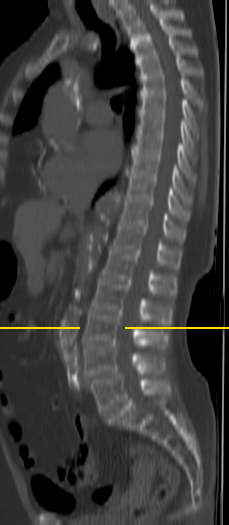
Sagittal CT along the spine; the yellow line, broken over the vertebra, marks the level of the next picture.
The line runs through the body of L3.
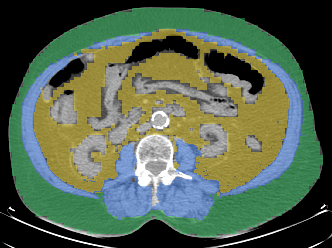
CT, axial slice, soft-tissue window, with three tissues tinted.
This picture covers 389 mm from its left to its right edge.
Tissue areas on this L3 slice:
Blue: skeletal muscle, 142 cm²
Yellow: visceral fat, 239 cm²
Green: subcutaneous fat, 238 cm²